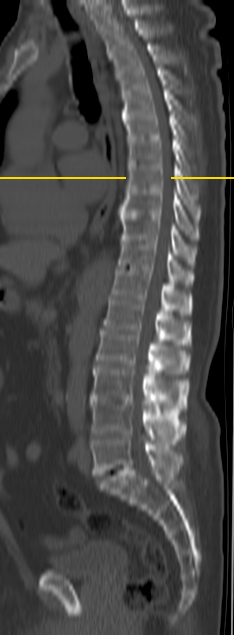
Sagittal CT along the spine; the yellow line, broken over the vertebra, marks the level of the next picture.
The slice is at T8.
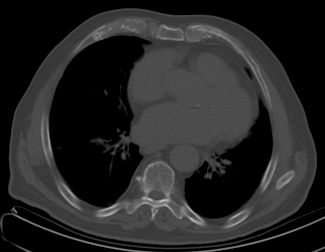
Transverse CT slice, bone window.
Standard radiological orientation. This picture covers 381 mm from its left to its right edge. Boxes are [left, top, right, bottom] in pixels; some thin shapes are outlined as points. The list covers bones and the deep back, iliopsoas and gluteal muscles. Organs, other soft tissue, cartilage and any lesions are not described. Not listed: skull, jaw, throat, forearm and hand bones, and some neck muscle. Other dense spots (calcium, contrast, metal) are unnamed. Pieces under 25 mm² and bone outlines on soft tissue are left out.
| Structure | Location |
|---|---|
| part of T7 | [152, 207, 157, 217] |
| T8 | [126, 162, 182, 218] |
| left rib 5 | outline 247,57 250,57 258,68 269,96 271,108 268,106 260,84 246,60 |
| left rib 6 | [260, 159, 276, 192] |
| left rib 7 | [222, 210, 248, 228] |
| left rib 8 | [181, 201, 203, 224] |
| right rib 5 | [74, 33, 99, 52] |
| right rib 6 | [41, 117, 52, 165] |
| right rib 7 | outline 61,184 63,184 78,200 80,210 73,206 62,195 59,190 |
| right rib 8 | [97, 201, 127, 216] |
| sternum | [156, 25, 185, 40] |
| left scapula | [275, 171, 294, 189] |
| left paraspinal muscles | [158, 210, 187, 228] |
| right paraspinal muscles | [118, 207, 149, 223] |